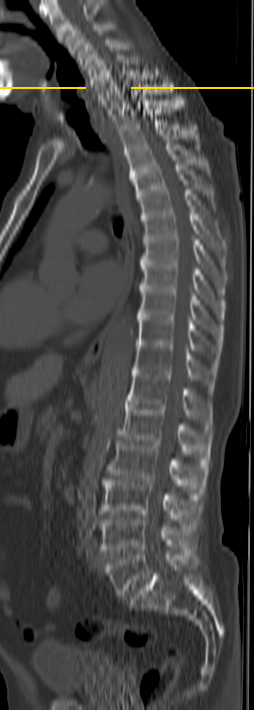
The yellow line on this side view shows where the following axial slice lies.
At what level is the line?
The slice is at C6.
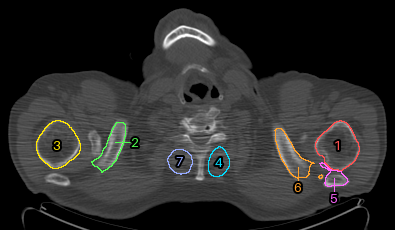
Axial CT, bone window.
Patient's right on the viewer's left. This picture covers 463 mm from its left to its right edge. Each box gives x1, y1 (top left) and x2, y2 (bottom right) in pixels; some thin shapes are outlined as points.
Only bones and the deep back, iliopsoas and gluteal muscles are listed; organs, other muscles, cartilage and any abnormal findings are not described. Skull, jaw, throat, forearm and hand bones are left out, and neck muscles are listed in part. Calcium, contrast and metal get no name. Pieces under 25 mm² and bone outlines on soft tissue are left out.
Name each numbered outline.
1: left humerus
2: right clavicle
3: right humerus
4: left paraspinal muscles (part)
5: left scapula
6: left clavicle
7: right paraspinal muscles (part)
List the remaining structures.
C6: x1=181 y1=107 x2=220 y2=132
Part of C7: outline 187,129 193,132 187,134 191,141 200,146 214,134 223,133 226,137 219,138 204,157 201,180 195,178 199,162 193,151 170,139 179,134 187,134
Right scapula: x1=74 y1=131 x2=102 y2=162 and x1=45 y1=169 x2=69 y2=185